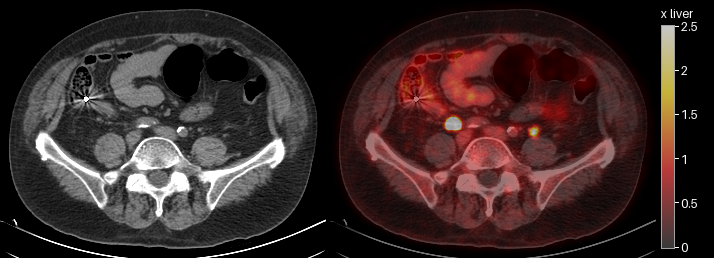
PET/CT with FDG, transverse slice; left: CT; right: fused PET/CT.
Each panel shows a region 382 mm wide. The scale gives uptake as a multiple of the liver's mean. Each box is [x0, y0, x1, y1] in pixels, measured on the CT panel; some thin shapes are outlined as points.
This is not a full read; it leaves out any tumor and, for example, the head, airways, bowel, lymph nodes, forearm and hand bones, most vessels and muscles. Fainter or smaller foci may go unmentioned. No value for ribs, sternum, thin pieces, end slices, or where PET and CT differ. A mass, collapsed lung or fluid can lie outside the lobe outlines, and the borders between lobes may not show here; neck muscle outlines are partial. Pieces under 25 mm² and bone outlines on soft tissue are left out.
Lower abdomen, at the iliac crests.
Structures:
- Left common iliac artery: [177, 127, 187, 137]
- Right iliac artery: [137, 117, 156, 127]
- Left iliac vein: [155, 127, 176, 140]
- Right common iliac vein: [126, 130, 140, 144]
- Left deep back muscles: [166, 194, 204, 228]; mean uptake 0.3 times the liver's
- Right deep back muscles: [109, 191, 153, 226]; mean uptake 0.3 times the liver's
- Left gluteus medius: [221, 166, 271, 203]; mean uptake 0.2 times the liver's
- Right gluteus medius: [46, 163, 90, 202]; mean uptake 0.3 times the liver's
- Left psoas: [192, 137, 224, 164]; mean uptake 0.3 times the liver's
- Right psoas: [95, 134, 124, 165]; mean uptake 0.3 times the liver's
- Left ilium: outline 276,139 280,140 283,147 281,160 274,166 262,164 234,179 210,209 207,194 214,172 246,163; mean uptake 0.5 times the liver's
- Right ilium: outline 41,133 45,133 69,159 98,174 103,181 106,196 102,207 78,177 51,159 42,158 36,146 36,140; mean uptake 0.5 times the liver's
- Sacrum: [104, 172, 117, 183] and [200, 172, 212, 181] and [174, 173, 188, 185] and [127, 175, 139, 185]
- Vertebra: [121, 137, 197, 169] and outline 173,176 183,189 173,191 162,199 159,215 156,213 157,201 153,196 147,192 131,190 142,178 155,188 166,187; mean uptake 0.6 times the liver's
There is increased uptake outside the named organs at [115, 117, 130, 129] and [201, 129, 206, 134] (highest among them: peak above 2.5 times the liver's mean, the top of the scale).